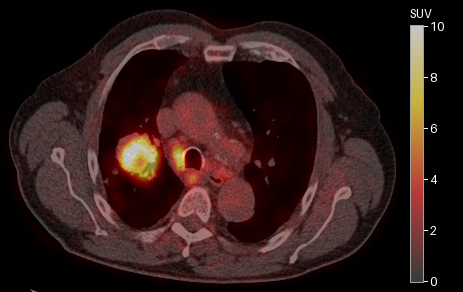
FDG PET/CT, axial slice; PET fused with CT.
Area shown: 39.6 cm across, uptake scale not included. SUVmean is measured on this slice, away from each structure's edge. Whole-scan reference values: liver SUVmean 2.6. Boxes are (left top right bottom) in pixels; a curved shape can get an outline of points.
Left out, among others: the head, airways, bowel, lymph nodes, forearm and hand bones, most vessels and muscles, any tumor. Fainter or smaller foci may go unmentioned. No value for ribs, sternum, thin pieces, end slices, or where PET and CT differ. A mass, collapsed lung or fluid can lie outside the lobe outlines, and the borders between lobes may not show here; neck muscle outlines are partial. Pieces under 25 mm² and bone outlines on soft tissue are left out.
The slice passes through the chest.
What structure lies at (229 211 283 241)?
Left lower lobe, SUVmean about 0.7, well below the liver.
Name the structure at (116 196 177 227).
Right lower lobe, SUVmean about 0.9, well below the liver.
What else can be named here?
Right ribs: outline 162,35 164,37 159,48 141,50 123,65 103,98 112,76 128,55 136,47 and (89 151 97 182) and (95 195 117 226) and (143 228 164 241)
Right upper lobe: (100 51 185 212); SUVmean about 0.7, well below the liver
Sternum: (204 44 234 61)
Left scapula: outline 344,186 350,189 349,196 336,202 330,219 320,233 302,247 291,261 290,258 296,249 307,243 323,225 331,212 336,192
Left deep back muscles: (192 240 229 265); SUVmean about 0.9
Vertebrae (parts of two levels): (178 188 209 221) and (172 223 211 242) and (183 246 188 256); SUVmean about 1.8
Right deep back muscles: (149 234 182 256); SUVmean about 1.1
Left ribs: (272 47 298 68) and (299 184 315 215) and (258 231 288 251)
Right scapula: outline 57,147 63,150 63,164 69,174 73,192 87,205 96,224 105,234 96,233 91,215 71,194 66,173 51,157 53,150
Left upper lobe: (224 62 316 221); SUVmean about 0.6, well below the liver
Aorta: (178 94 234 161) and (218 180 254 221); SUVmean about 1.9, below the liver
Focal uptake in the chest, right of the midline, next to the right upper lobe, at (118 135 161 182): peak over SUV 10, where the scale ends. Focal uptake in the chest, near the midline, at (171 143 186 172): peak SUV 9.2 in this picture. Focal uptake in the chest, near the midline, next to the spine, at (187 173 197 184): peak SUV 5.3 in this picture.